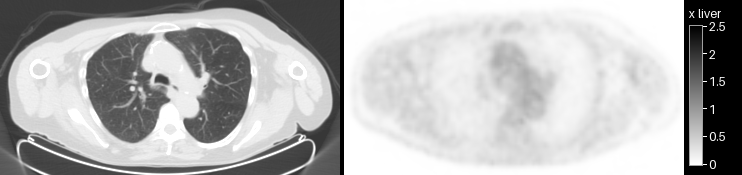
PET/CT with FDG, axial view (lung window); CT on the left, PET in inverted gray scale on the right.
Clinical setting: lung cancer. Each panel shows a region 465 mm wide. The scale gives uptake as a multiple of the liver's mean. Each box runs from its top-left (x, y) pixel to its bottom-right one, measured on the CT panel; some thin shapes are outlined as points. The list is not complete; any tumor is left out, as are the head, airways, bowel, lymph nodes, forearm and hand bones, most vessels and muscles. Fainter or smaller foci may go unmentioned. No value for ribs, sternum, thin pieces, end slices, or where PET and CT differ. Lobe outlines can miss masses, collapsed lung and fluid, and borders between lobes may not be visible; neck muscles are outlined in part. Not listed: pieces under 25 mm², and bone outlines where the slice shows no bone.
The slice passes through the chest.
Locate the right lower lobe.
Outline (167, 97) (169, 101) (160, 106) (155, 124) (146, 136) (137, 141) (123, 140) (138, 135) (146, 128) (157, 107).
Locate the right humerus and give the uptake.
At (30, 59) to (49, 78); mean uptake 0.3 times the liver's.
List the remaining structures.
Left upper lobe: (164, 27) to (251, 103); mean uptake 0.2 times the liver's
Right scapula: outline (73, 107) (76, 108) (97, 136) (107, 144) (106, 146) (98, 140) (88, 127) (71, 117) (68, 110)
Right ribs: (110, 33) to (121, 38) and (84, 52) to (92, 60) and (80, 69) to (85, 78) and (82, 86) to (87, 97) and (91, 109) to (101, 127) and (155, 122) to (160, 131)
Right deep back muscles: (146, 140) to (166, 151); mean uptake 0.4 times the liver's
Left ribs: (198, 23) to (208, 27) and (231, 32) to (239, 38) and (244, 48) to (251, 56) and (251, 67) to (255, 77) and (248, 88) to (253, 104) and (179, 122) to (184, 130) and outline (238, 126) (240, 127) (234, 137) (223, 145) (216, 147) (203, 147) (199, 145) (199, 143) (210, 144) (219, 142) (227, 137)
Aorta: (153, 43) to (181, 71) and (175, 93) to (198, 116); mean uptake 0.7 times the liver's
Right upper lobe: (86, 33) to (166, 139); mean uptake 0.2 times the liver's
Left lower lobe: (184, 101) to (245, 143); mean uptake 0.2 times the liver's
Vertebrae (parts of two levels): (160, 105) to (177, 117) and (149, 118) to (184, 141) and (167, 142) to (171, 153)
Left deep back muscles: (173, 140) to (194, 152); mean uptake 0.4 times the liver's
Left scapula: outline (258, 119) (260, 121) (260, 126) (258, 129) (234, 149) (233, 147) (248, 134)
Pulmonary artery: (186, 76) to (197, 93)
Sternum: (149, 23) to (178, 32)
Left humerus: (288, 61) to (305, 79); mean uptake 0.3 times the liver's